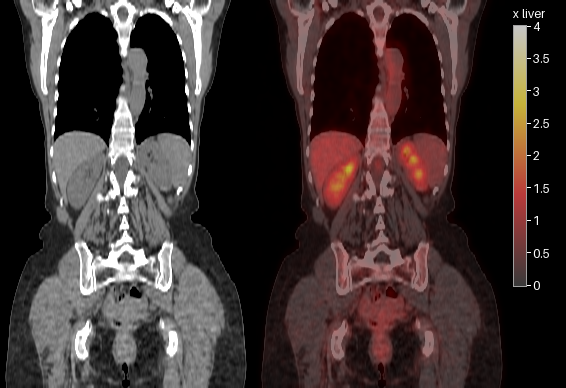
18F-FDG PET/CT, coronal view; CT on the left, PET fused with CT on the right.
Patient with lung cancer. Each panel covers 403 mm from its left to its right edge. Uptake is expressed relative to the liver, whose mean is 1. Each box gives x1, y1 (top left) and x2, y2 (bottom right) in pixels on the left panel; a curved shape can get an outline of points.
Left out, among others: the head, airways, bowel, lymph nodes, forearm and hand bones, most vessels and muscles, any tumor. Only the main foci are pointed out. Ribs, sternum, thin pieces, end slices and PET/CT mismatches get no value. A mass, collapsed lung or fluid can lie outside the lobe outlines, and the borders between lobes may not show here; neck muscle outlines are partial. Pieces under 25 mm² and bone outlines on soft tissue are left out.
The plane lies in the back part of the trunk.
On this slice:
Left kidney: x1=140 y1=141 x2=170 y2=190; mean uptake 1.6 times the liver's
Right kidney: x1=67 y1=156 x2=101 y2=209; mean uptake 1.6 times the liver's
Liver: x1=55 y1=131 x2=104 y2=202; mean uptake on this slice 1.1 times the whole liver's mean
Left lower lobe: x1=136 y1=69 x2=189 y2=143; mean uptake 0.2 times the liver's
Right lower lobe: x1=55 y1=59 x2=121 y2=143; mean uptake 0.2 times the liver's
Left upper lobe: x1=130 y1=13 x2=184 y2=74; mean uptake 0.2 times the liver's
Right upper lobe: x1=59 y1=13 x2=119 y2=83; mean uptake 0.2 times the liver's
Spleen: x1=157 y1=135 x2=189 y2=187; mean uptake 0.7 times the liver's
Aorta: x1=127 y1=50 x2=146 y2=118; mean uptake 0.7 times the liver's
Left deep back muscles: x1=130 y1=185 x2=164 y2=243 and x1=133 y1=0 x2=137 y2=2; mean uptake 0.2 times the liver's
Right deep back muscles: x1=91 y1=213 x2=117 y2=243 and x1=107 y1=0 x2=113 y2=2
Left gluteus maximus: x1=175 y1=266 x2=221 y2=387; mean uptake 0.2 times the liver's
Right gluteus maximus: x1=32 y1=275 x2=70 y2=387; mean uptake 0.2 times the liver's
Left gluteus medius: x1=172 y1=247 x2=186 y2=274; mean uptake 0.2 times the liver's
Right gluteus medius: x1=59 y1=247 x2=78 y2=299; mean uptake 0.2 times the liver's
Left ilium: x1=157 y1=244 x2=172 y2=290; mean uptake 0.6 times the liver's
Left ischium: x1=166 y1=332 x2=176 y2=356
Left hip bone: x1=160 y1=319 x2=165 y2=328
Right ilium: x1=75 y1=241 x2=92 y2=293; mean uptake 0.6 times the liver's
Right hip bone: x1=75 y1=319 x2=91 y2=359; mean uptake 0.4 times the liver's
Sacrum: x1=92 y1=253 x2=158 y2=290; mean uptake 0.5 times the liver's
Left clavicle: x1=166 y1=0 x2=175 y2=5
Right clavicle: x1=71 y1=0 x2=80 y2=5
Left humerus: x1=190 y1=0 x2=210 y2=18; mean uptake 0.1 times the liver's
Right humerus: x1=32 y1=0 x2=57 y2=15; mean uptake 0.2 times the liver's
Left scapula: outline 176,0 182,9 184,6 189,6 191,12 195,16 200,16 201,19 200,93 195,93 196,56 193,31 181,8 180,12 173,12 172,6; mean uptake 0.3 times the liver's
Right scapula: x1=41 y1=9 x2=57 y2=93 and x1=67 y1=0 x2=72 y2=12; mean uptake 0.4 times the liver's
Vertebrae (parts of 14 levels): x1=123 y1=0 x2=126 y2=2 and x1=111 y1=3 x2=134 y2=8 and x1=111 y1=9 x2=139 y2=27 and x1=116 y1=28 x2=130 y2=40 and x1=121 y1=41 x2=127 y2=52 and x1=116 y1=100 x2=129 y2=115 and x1=112 y1=116 x2=133 y2=130 and x1=110 y1=131 x2=132 y2=149 and x1=109 y1=150 x2=121 y2=165 and x1=125 y1=153 x2=133 y2=165 and x1=109 y1=172 x2=118 y2=196 and x1=124 y1=172 x2=140 y2=196 and x1=133 y1=188 x2=137 y2=193 and x1=98 y1=191 x2=112 y2=199 and x1=117 y1=197 x2=128 y2=212 and x1=119 y1=216 x2=128 y2=227 and x1=111 y1=232 x2=131 y2=246 and x1=113 y1=244 x2=140 y2=256; mean uptake 0.7 times the liver's
Right ribs: x1=100 y1=9 x2=107 y2=15 and x1=70 y1=19 x2=77 y2=27 and x1=62 y1=41 x2=64 y2=46 and x1=57 y1=56 x2=59 y2=65 and x1=55 y1=75 x2=58 y2=83 and x1=55 y1=91 x2=58 y2=102 and x1=54 y1=110 x2=55 y2=115 and x1=52 y1=125 x2=53 y2=134 and x1=51 y1=147 x2=52 y2=155 and x1=108 y1=156 x2=110 y2=159 and x1=53 y1=172 x2=55 y2=180 and x1=59 y1=200 x2=61 y2=206
Left ribs: x1=140 y1=9 x2=153 y2=15 and x1=159 y1=13 x2=171 y2=24 and x1=177 y1=34 x2=181 y2=43 and x1=182 y1=50 x2=185 y2=62 and x1=185 y1=69 x2=187 y2=77 and x1=185 y1=84 x2=187 y2=96 and x1=188 y1=103 x2=190 y2=112 and x1=190 y1=122 x2=192 y2=130 and x1=191 y1=141 x2=192 y2=149 and x1=133 y1=153 x2=136 y2=165 and x1=189 y1=166 x2=191 y2=174 and x1=177 y1=188 x2=181 y2=193
Increased uptake in or close to the left kidney lies at x1=148 y1=147 x2=151 y2=152, x1=154 y1=156 x2=159 y2=162 and x1=160 y1=172 x2=165 y2=177; brightest of these: peak uptake 2.4 times the liver's mean. Increased uptake in or close to the right kidney lies at x1=76 y1=185 x2=85 y2=190 and x1=83 y1=163 x2=96 y2=177; brightest of these: peak uptake 2.9 times the liver's mean.